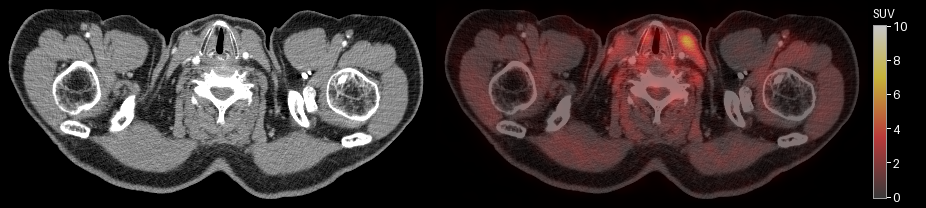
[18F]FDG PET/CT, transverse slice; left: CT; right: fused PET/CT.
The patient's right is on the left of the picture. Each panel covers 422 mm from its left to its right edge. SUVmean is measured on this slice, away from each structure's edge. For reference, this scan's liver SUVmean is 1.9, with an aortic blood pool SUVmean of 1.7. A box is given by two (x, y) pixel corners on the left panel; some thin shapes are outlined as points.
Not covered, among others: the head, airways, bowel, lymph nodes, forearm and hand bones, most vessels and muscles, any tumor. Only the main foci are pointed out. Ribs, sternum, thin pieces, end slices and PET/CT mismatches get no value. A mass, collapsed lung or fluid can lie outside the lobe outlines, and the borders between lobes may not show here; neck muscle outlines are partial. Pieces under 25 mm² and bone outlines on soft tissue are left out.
Middle of the neck.
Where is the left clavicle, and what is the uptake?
At (289, 91)-(312, 127); SUVmean 0.6.
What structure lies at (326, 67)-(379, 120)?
Left humerus, SUVmean 0.4.
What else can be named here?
Left deep back muscles (part): (228, 111)-(246, 135)
Right clavicle: (109, 96)-(134, 131); SUVmean 0.5
Left scapula: (302, 88)-(316, 119) and (342, 132)-(370, 146); SUVmean 0.5
Right scapula: (61, 118)-(89, 137); SUVmean 0.4
Cervical vertebra: outline (212, 71) (224, 79) (236, 71) (239, 75) (246, 72) (240, 82) (254, 85) (249, 88) (251, 101) (239, 98) (227, 106) (223, 124) (218, 122) (218, 108) (211, 99) (196, 93) (198, 85) (192, 81) (204, 82) (207, 79) (204, 74)
Right humerus: (53, 60)-(100, 115); SUVmean 0.5
Right deep back muscles (part): (190, 114)-(206, 130)
A focus of increased uptake lies in the middle of the neck, left of the midline, in front of the spine, at (241, 32)-(267, 65); peak SUV 6.3 in this picture. Focal uptake in the middle of the neck, right of the midline, in front of the spine, at (205, 30)-(217, 45): peak SUV 4.1 in this picture. Focal uptake in the middle of the neck, right of the midline, in front of the spine, at (200, 51)-(212, 70): peak SUV 3.4 in this picture. Focal uptake in the middle of the neck, left of the midline, beside the spine, at (255, 73)-(263, 82): peak SUV 3.3 in this picture. Focal uptake in the middle of the neck, left of the midline, in front of the spine, at (228, 56)-(238, 69): peak SUV 3.2 in this picture. A focus of increased uptake lies in the middle of the neck, near the midline, in front of the spine, at (223, 35)-(229, 47); peak SUV 3.0 in this picture.